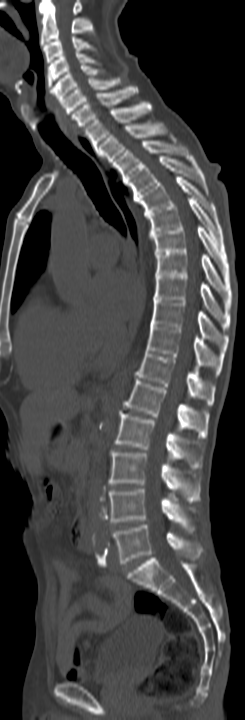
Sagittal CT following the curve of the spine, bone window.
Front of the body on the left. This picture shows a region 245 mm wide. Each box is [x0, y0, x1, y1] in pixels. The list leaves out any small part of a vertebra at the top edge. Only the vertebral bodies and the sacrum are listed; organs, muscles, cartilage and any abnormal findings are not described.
Vertebral bodies, top to bottom:
C2: [41, 0, 58, 44] (only partly shown)
C3: [45, 42, 61, 58]
C4: [48, 59, 67, 80]
C5: [53, 76, 74, 96]
C6: [62, 92, 82, 110]
C7: [74, 107, 92, 124]
T1: [86, 123, 105, 142]
T2: [99, 138, 122, 159]
T3: [116, 153, 139, 177]
T4: [129, 169, 154, 193]
T5: [140, 187, 169, 211]
T6: [150, 207, 179, 230]
T7: [155, 231, 185, 251]
T8: [157, 252, 186, 275]
T9: [156, 276, 186, 299]
T10: [153, 302, 183, 326]
T11: [148, 329, 181, 353]
T12: [140, 356, 173, 383]
L1: [129, 384, 164, 413]
L2: [117, 414, 152, 446]
L3: [111, 453, 145, 482]
L4: [111, 489, 144, 521]
L5: [114, 527, 150, 560]
Sacrum and coccyx: [127, 555, 224, 701]